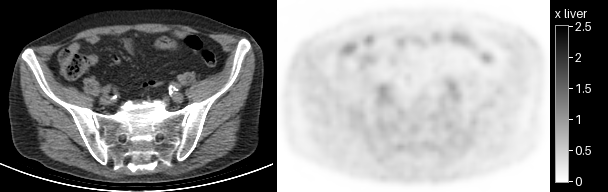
PET/CT with FDG, axial view; left: CT; right: PET, darker meaning more uptake.
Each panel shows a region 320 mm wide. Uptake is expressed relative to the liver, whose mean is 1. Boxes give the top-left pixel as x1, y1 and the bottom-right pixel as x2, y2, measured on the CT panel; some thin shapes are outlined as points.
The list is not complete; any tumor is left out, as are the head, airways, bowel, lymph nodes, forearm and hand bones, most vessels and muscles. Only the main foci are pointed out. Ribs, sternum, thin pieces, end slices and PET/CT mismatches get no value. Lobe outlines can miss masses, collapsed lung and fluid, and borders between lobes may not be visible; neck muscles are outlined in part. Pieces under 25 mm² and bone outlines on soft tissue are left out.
The slice passes through the pelvis.
The left iliac artery is at x1=169 y1=83 x2=179 y2=90. The right iliac artery is at x1=102 y1=85 x2=111 y2=93. Left iliac vein: x1=171 y1=91 x2=182 y2=102. Right iliac vein at x1=100 y1=94 x2=110 y2=104. Right deep back muscles at x1=118 y1=167 x2=128 y2=173. Left gluteus maximus, outline 234,119 238,121 238,127 232,143 224,151 197,167 183,168 208,139, mean uptake 0.3 times the liver's. The right gluteus maximus is at outline 41,130 50,130 63,136 75,148 106,169 108,174 103,175 53,157 40,143 38,135, mean uptake 0.3 times the liver's. The left gluteus medius is at outline 248,61 253,68 242,104 204,135 204,125 211,109 237,84, mean uptake 0.3 times the liver's. Right gluteus medius outline 24,74 39,96 74,124 79,134 78,139 32,116 22,91 21,78: mean uptake 0.4 times the liver's. The right gluteus minimus is at x1=28 y1=70 x2=47 y2=98. Left iliopsoas, outline 232,55 233,67 229,78 206,97 197,101 190,99 186,89 178,83 178,77 190,72 200,83 219,73, mean uptake 0.3 times the liver's. The right iliopsoas is at x1=44 y1=70 x2=100 y2=107, mean uptake 0.4 times the liver's. Left ilium outline 241,40 246,40 249,48 243,56 235,79 212,102 195,146 184,159 179,160 177,152 189,117 188,107 208,99 229,80: mean uptake 0.5 times the liver's. Right ilium, outline 27,49 32,51 44,80 54,94 65,102 92,112 91,119 106,155 104,163 90,153 71,113 44,92 22,57, mean uptake 0.5 times the liver's. Sacrum, x1=93 y1=102 x2=188 y2=171, mean uptake 0.5 times the liver's.